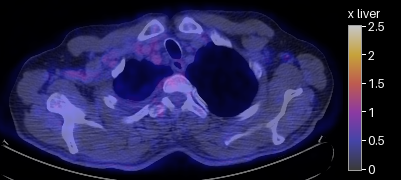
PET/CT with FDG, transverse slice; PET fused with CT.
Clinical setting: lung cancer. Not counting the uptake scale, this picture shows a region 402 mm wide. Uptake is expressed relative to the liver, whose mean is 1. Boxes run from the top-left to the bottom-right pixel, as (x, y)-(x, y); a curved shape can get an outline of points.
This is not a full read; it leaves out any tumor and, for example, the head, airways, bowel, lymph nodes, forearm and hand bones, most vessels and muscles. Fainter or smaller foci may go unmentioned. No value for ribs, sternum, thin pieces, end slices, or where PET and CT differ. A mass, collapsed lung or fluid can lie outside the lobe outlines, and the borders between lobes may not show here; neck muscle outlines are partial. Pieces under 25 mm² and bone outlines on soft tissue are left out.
Level of the thoracic inlet.
[{"structure": "left upper lobe", "location": "(186, 44)-(255, 116)", "uptake": "mean uptake 0.2 times the liver's"}, {"structure": "right upper lobe", "location": "(114, 60)-(171, 100)", "uptake": "mean uptake 0.3 times the liver's"}, {"structure": "left deep back muscles", "location": "(182, 113)-(206, 134)", "uptake": "mean uptake 0.3 times the liver's"}, {"structure": "right deep back muscles", "location": "(146, 112)-(172, 132)", "uptake": "mean uptake 0.4 times the liver's"}, {"structure": "left clavicle", "location": "(179, 18)-(203, 33)", "uptake": "mean uptake 0.5 times the liver's"}, {"structure": "right clavicle", "location": "(136, 20)-(162, 41)", "uptake": "mean uptake 0.5 times the liver's"}, {"structure": "left scapula", "location": "outline (297, 88) (301, 92) (287, 103) (278, 122) (278, 131) (284, 138) (281, 142) (274, 142) (270, 128) (252, 130) (235, 141) (227, 141) (233, 135) (271, 119) (279, 111) (285, 91)"}, {"structure": "right scapula", "location": "outline (55, 92) (65, 94) (72, 103) (87, 112) (87, 120) (98, 125) (79, 123) (74, 126) (74, 152) (69, 150) (61, 135) (64, 118) (47, 107) (48, 98)", "uptake": "mean uptake 0.5 times the liver's"}, {"structure": "vertebrae (parts of two levels)", "location": "(163, 74)-(191, 92) and (182, 95)-(205, 117) and (162, 98)-(172, 106) and (149, 105)-(163, 116)", "uptake": "mean uptake 0.8 times the liver's"}, {"structure": "right ribs", "location": "(112, 60)-(124, 77) and (105, 96)-(116, 108) and (126, 107)-(148, 122)"}, {"structure": "left ribs", "location": "(212, 34)-(230, 47) and (250, 63)-(260, 78) and (192, 88)-(207, 109) and (238, 105)-(257, 119)"}]